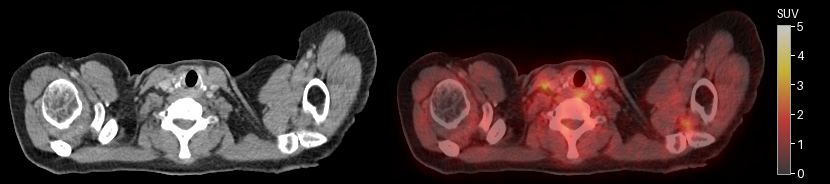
FDG PET/CT, axial view; left: CT; right: fused PET/CT.
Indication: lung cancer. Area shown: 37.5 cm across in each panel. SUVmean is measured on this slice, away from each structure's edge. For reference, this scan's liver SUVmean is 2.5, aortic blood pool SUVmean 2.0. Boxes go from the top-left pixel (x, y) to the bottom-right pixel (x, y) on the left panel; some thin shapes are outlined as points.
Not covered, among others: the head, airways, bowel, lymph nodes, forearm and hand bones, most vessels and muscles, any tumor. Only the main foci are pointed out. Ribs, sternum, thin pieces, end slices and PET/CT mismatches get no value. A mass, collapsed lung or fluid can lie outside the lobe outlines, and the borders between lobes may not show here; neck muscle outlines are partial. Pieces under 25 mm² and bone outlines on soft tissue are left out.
Lower neck.
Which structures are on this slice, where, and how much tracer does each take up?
Structures:
Left paraspinal muscles (part): (190, 133) to (214, 155); mean SUV 1.2
Right paraspinal muscles (part): (152, 130) to (177, 153); mean SUV 1.1
Left clavicle: (277, 134) to (298, 152); mean SUV 1.2
Right clavicle: (97, 119) to (117, 143); mean SUV 1.0
Left humerus: (302, 78) to (329, 125); mean SUV 0.6
Right humerus: (42, 79) to (81, 128); mean SUV 0.5
Left scapula: (297, 125) to (325, 147); mean SUV 1.1
Right scapula: outline (98, 105) (103, 110) (103, 121) (97, 135) (88, 128) (77, 130) (75, 126) (77, 122) (84, 127) (91, 124) (95, 117) (95, 107) and (51, 140) to (70, 156); mean SUV 1.2
Cervical vertebrae (parts of two levels): (176, 99) to (198, 107) and outline (173, 103) (187, 113) (200, 105) (202, 119) (208, 116) (217, 119) (207, 122) (187, 139) (189, 156) (179, 156) (181, 142) (178, 136) (171, 129) (162, 127) (162, 120) (155, 116) (162, 111) (167, 116)